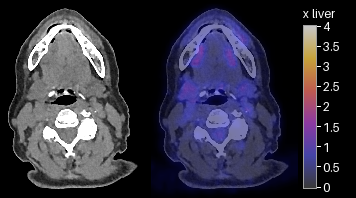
18F-FDG PET/CT, axial slice; CT on the left, PET fused with CT on the right.
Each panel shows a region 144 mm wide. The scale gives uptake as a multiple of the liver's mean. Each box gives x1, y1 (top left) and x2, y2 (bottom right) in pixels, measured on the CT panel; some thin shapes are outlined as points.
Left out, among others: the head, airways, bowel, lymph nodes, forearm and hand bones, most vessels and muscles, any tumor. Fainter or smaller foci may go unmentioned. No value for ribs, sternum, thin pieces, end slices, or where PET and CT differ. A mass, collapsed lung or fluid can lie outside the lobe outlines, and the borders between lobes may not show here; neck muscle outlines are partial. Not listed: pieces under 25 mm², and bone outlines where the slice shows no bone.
Level of the middle cervical spine.
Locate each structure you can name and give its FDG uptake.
| Structure | Location |
|---|---|
| cervical vertebrae (parts of two levels) | x1=58 y1=109 x2=75 y2=118 and x1=44 y1=119 x2=95 y2=151 |